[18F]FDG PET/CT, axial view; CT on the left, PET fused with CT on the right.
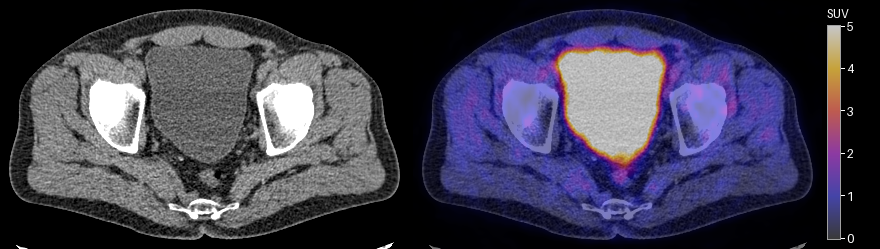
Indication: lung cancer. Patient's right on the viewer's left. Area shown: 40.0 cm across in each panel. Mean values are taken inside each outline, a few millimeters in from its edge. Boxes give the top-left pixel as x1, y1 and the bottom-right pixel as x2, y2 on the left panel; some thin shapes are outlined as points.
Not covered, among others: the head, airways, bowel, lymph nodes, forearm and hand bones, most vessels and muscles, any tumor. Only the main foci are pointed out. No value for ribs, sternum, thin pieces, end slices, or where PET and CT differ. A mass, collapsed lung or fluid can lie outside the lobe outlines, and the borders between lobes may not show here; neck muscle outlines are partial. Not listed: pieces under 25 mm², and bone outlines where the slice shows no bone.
The slice passes through the pelvis.
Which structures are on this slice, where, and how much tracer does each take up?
The urinary bladder is at x1=149 y1=47 x2=251 y2=160, peak over SUV 5, where the scale ends. Left external iliac or femoral artery: x1=268 y1=59 x2=278 y2=69. Right external iliac or femoral artery at x1=123 y1=57 x2=133 y2=66. The left external iliac or femoral vein is at x1=257 y1=64 x2=268 y2=79. Right external iliac or femoral vein at x1=134 y1=62 x2=144 y2=78. Left gluteus maximus outline 366,153 375,157 381,173 378,183 373,186 306,196 258,220 236,218 240,208 269,185 293,174 338,167: SUVmean about 0.6. Right gluteus maximus outline 42,151 60,164 99,168 142,185 173,214 173,218 170,221 152,220 130,207 101,198 39,189 32,183 31,170: SUVmean about 0.6. Left gluteus medius x1=303 y1=85 x2=368 y2=163: SUVmean about 1.0. The right gluteus medius is at x1=31 y1=85 x2=82 y2=161, SUVmean about 1.1. Left gluteus minimus outline 329,79 335,79 341,87 342,110 338,123 316,143 297,150 328,106: SUVmean about 1.0. The right gluteus minimus is at outline 66,82 73,87 74,106 98,131 104,144 94,143 83,136 63,115 60,96, SUVmean about 1.1. The left iliopsoas is at x1=271 y1=54 x2=322 y2=81, SUVmean about 1.1. Right iliopsoas x1=80 y1=54 x2=133 y2=81: SUVmean about 1.1. The left ilium and acetabulum are at x1=257 y1=82 x2=313 y2=155, SUVmean about 0.9. Right ilium and acetabulum, x1=89 y1=79 x2=145 y2=153, SUVmean about 0.8. Sacrum, x1=169 y1=199 x2=238 y2=218, SUVmean about 0.7.